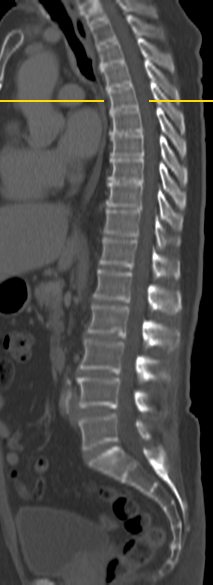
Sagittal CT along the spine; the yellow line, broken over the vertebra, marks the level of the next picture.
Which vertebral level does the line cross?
The line crosses the T6 vertebral body.
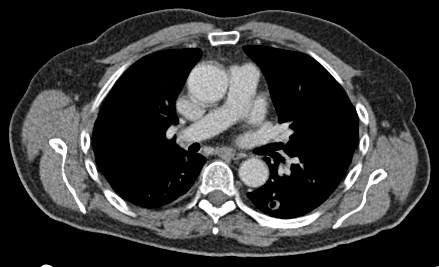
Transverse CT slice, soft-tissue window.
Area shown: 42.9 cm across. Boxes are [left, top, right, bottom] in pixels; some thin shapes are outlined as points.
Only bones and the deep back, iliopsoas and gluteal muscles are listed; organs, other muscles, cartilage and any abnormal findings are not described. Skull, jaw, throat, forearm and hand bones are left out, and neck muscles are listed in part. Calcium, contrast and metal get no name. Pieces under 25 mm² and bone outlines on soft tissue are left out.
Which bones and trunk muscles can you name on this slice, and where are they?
Part of T5 at [213, 227, 217, 233]. T6 vertebra at [201, 161, 234, 194] and [198, 203, 234, 222]. Part of T7: [223, 201, 232, 205]. The sternum is at [208, 31, 239, 44]. Left scapula at outline 378,169 383,170 386,175 369,186 362,207 334,227 341,217 360,205 369,177. Right scapula: outline 54,138 61,140 66,146 64,174 84,211 81,210 64,181 62,156 50,144 50,140. Left deep back muscles at [221, 214, 262, 236]. Right deep back muscles: [170, 211, 209, 233]. Right ribs at [93, 67, 123, 106] and [81, 132, 88, 153] and [86, 161, 97, 180] and [106, 190, 134, 216] and [188, 193, 199, 206]. Left ribs at [312, 54, 342, 83] and [357, 104, 368, 123] and [360, 135, 368, 154] and [344, 164, 360, 189] and outline 237,192 246,205 270,218 296,220 319,214 303,225 262,224 237,205 234,199.